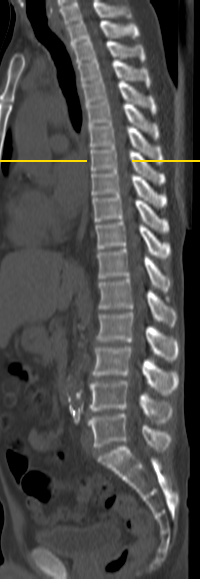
Sagittal CT along the spine; the yellow line, broken over the vertebra, marks the level of the next picture.
The line runs through the body of T8.
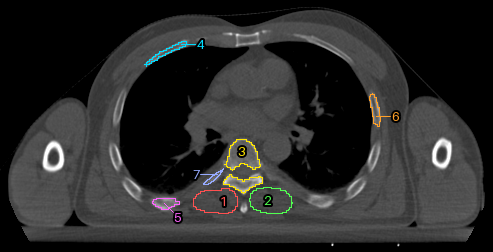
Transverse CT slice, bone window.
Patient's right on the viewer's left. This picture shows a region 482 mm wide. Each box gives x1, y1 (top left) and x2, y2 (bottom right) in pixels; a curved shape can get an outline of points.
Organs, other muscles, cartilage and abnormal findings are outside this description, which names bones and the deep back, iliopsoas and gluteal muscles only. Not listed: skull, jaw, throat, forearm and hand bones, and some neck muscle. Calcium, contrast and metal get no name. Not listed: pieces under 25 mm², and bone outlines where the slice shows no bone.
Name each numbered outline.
1: right deep back muscles
2: left deep back muscles
3: T8 vertebra
4: right 4th rib
5: right 8th rib
6: left 5th rib
7: right 9th rib
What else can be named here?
Part of T7: x1=241 y1=202 x2=246 y2=212
Left 4th rib: x1=307 y1=36 x2=352 y2=64
Left 6th rib: x1=367 y1=144 x2=379 y2=172
Left 7th rib: x1=344 y1=177 x2=365 y2=200
Left 8th rib: x1=307 y1=194 x2=332 y2=206
Right 5th rib: x1=113 y1=91 x2=125 y2=126
Right 6th rib: x1=110 y1=144 x2=122 y2=170
Right 7th rib: x1=124 y1=177 x2=142 y2=200
Sternum: x1=232 y1=32 x2=261 y2=45
Left humerus: x1=431 y1=137 x2=451 y2=169
Right humerus: x1=42 y1=139 x2=64 y2=173